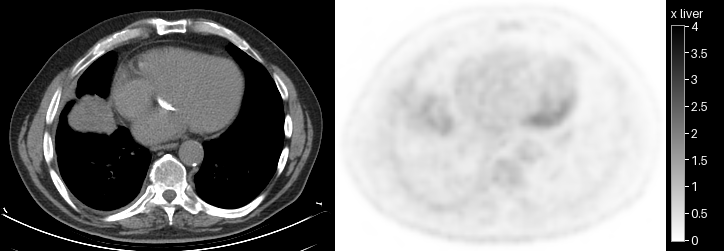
18F-FDG PET/CT, axial slice; CT on the left, PET in inverted gray scale on the right.
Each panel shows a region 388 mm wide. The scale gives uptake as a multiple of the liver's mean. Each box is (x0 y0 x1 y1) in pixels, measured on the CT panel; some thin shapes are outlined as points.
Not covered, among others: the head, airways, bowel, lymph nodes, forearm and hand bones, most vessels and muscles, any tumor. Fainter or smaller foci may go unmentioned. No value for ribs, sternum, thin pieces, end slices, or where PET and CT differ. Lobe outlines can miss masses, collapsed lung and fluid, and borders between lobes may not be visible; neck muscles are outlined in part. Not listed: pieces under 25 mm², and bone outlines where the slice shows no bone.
Thoracic level.
On this slice:
- Left lower lobe: (195 98 283 208); mean uptake 0.3 times the liver's
- Right lower lobe: (55 118 150 210); mean uptake 0.5 times the liver's
- Right middle lobe: (77 52 114 97) and (60 107 70 119); mean uptake 0.3 times the liver's
- Left upper lobe: outline 231,44 267,71 280,94 280,97 265,99 242,116 247,76 229,51; mean uptake 0.2 times the liver's
- Myocardium: outline 211,58 226,58 237,64 244,77 244,94 238,111 228,124 215,131 201,132 194,130 191,125 215,122 233,103 237,92 235,72 227,65 214,64 206,68 185,89 163,92 191,69; mean uptake 0.7 times the liver's
- Left atrium: (133 107 189 143); mean uptake 0.7 times the liver's
- Right atrium: (111 66 152 118); mean uptake 0.7 times the liver's
- Left ventricle: (162 65 236 124); mean uptake 0.8 times the liver's
- Right ventricle: (138 48 211 92); mean uptake 0.7 times the liver's
- Aorta: (178 140 203 165); mean uptake 0.8 times the liver's
- Left deep back muscles: (174 209 211 227); mean uptake 0.4 times the liver's
- Right deep back muscles: (128 209 165 226); mean uptake 0.4 times the liver's
- Sternum: (157 20 186 34)
- Vertebrae (parts of two levels): (144 155 197 213) and (164 207 173 219); mean uptake 0.8 times the liver's
- Right ribs: (73 52 96 72) and (46 91 59 122) and (44 136 52 161) and (51 172 75 208) and outline 149,185 154,191 153,195 138,212 119,219 108,219 134,205 144,195
- Left ribs: (243 46 261 61) and (275 77 287 99) and (284 116 291 137) and (278 149 287 174) and outline 188,188 204,203 227,211 243,208 262,197 247,213 226,217 200,210 189,197